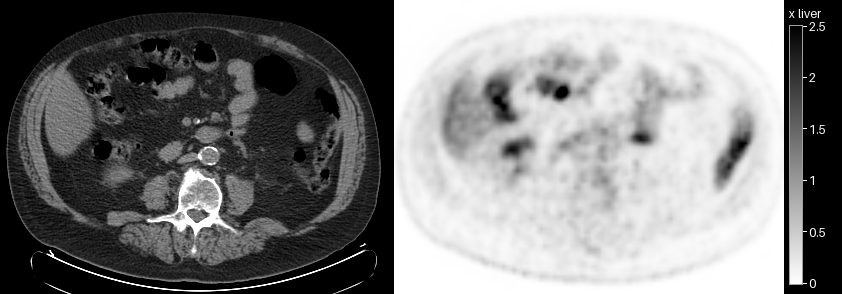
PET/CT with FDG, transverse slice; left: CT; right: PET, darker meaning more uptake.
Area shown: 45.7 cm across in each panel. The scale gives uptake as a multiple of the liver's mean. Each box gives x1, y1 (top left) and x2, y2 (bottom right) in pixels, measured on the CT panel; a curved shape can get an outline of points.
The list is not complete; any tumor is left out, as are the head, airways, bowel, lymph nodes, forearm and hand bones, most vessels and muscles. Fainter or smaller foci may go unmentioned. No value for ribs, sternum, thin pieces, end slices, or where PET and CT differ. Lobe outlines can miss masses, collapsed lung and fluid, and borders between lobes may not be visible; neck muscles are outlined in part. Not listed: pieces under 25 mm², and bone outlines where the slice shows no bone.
Abdominal level.
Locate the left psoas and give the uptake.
At x1=226 y1=176 x2=251 y2=216; mean uptake 0.3 times the liver's.
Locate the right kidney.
At x1=107 y1=166 x2=130 y2=183.
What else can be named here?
Inferior vena cava: x1=178 y1=153 x2=196 y2=162
Aorta: x1=198 y1=147 x2=219 y2=163; mean uptake 0.8 times the liver's
Right psoas: x1=144 y1=175 x2=168 y2=208; mean uptake 0.3 times the liver's
Right deep back muscles: x1=123 y1=225 x2=189 y2=260; mean uptake 0.3 times the liver's
Liver: x1=44 y1=71 x2=93 y2=156; mean uptake on this slice 1.1 times the whole liver's mean
Left deep back muscles: x1=199 y1=231 x2=259 y2=263; mean uptake 0.3 times the liver's
Vertebra: outline 197,176 209,178 217,185 221,199 216,213 232,229 212,223 200,227 195,235 188,223 177,228 168,220 148,221 173,214 179,206 182,185; mean uptake 0.6 times the liver's
There is increased uptake outside the named organs at x1=337 y1=139 x2=352 y2=157, x1=161 y1=86 x2=174 y2=98, x1=113 y1=145 x2=123 y2=153 and x1=242 y1=135 x2=251 y2=140 (brightest of these: peak above 2.5 times the liver's mean, the top of the scale). Uptake is also increased at x1=98 y1=89 x2=115 y2=119 (peak above 2.5 times the liver's mean, the top of the scale).